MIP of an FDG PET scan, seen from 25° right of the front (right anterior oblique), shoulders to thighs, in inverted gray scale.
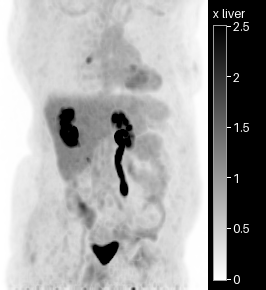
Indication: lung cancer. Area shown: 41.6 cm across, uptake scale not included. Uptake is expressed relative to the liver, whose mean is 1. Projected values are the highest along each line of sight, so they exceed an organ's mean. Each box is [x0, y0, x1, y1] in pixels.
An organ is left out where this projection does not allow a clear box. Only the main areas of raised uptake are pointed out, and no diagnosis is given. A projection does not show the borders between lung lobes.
[{"structure": "liver", "location": "[41, 97, 150, 185]", "uptake": "projected value about 1.0 x the liver's mean"}, {"structure": "right kidney", "location": "[50, 104, 84, 153]", "uptake": "peak over 2.5 x liver, where the scale ends"}, {"structure": "left kidney", "location": "[106, 107, 139, 155]", "uptake": "peak over 2.5 x liver, where the scale ends"}, {"structure": "urinary bladder", "location": "[91, 239, 122, 265]", "uptake": "peak over 2.5 x liver, where the scale ends"}]
Further areas of uptake project over the abdomen or pelvis at [114, 147, 128, 195]; peak over 2.5 x liver, where the scale ends.